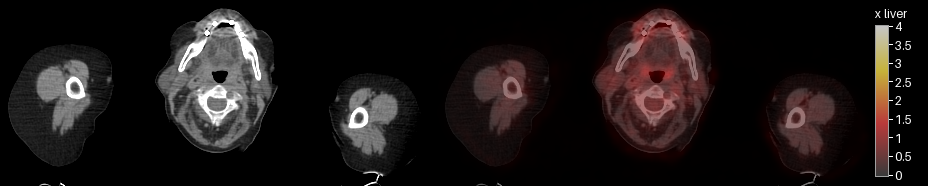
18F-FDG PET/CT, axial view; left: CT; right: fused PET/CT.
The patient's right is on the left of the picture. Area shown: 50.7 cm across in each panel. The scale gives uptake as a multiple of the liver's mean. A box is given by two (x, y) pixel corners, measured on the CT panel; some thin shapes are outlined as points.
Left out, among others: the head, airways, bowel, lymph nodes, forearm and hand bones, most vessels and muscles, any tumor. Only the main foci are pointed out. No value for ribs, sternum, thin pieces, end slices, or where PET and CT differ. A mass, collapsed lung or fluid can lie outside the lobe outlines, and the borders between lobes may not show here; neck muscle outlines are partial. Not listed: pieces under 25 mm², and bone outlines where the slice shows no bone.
Level of the upper cervical spine.
[{"structure": "left humerus", "location": "(349, 107)-(368, 127)", "uptake": "mean uptake 0.4 times the liver's"}, {"structure": "right humerus", "location": "(66, 77)-(84, 98)", "uptake": "mean uptake 0.4 times the liver's"}, {"structure": "cervical vertebra", "location": "outline (217, 85) (226, 91) (225, 96) (228, 99) (234, 93) (240, 98) (234, 101) (236, 107) (227, 112) (216, 125) (201, 106) (197, 91) (201, 88) (204, 93)"}]